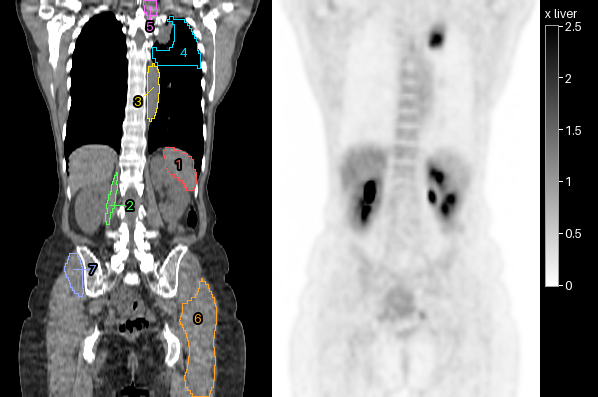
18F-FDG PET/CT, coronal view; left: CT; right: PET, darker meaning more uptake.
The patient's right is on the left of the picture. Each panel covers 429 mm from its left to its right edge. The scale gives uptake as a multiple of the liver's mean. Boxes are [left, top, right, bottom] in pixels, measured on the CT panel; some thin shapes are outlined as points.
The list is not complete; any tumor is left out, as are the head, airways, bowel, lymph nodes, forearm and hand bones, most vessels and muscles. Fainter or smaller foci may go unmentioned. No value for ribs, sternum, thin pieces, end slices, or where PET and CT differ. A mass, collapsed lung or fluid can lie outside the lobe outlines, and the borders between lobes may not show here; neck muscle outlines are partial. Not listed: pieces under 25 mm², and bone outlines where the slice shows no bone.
The plane lies in the back part of the trunk.
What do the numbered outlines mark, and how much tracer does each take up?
1: spleen, mean uptake 0.7 times the liver's
2: right psoas, mean uptake 0.6 times the liver's
3: aorta, mean uptake 0.7 times the liver's
4: left upper lobe, mean uptake 0.2 times the liver's
5: left deep back muscles, mean uptake 0.3 times the liver's
6: left gluteus maximus, mean uptake 0.3 times the liver's
7: right gluteus medius, mean uptake 0.3 times the liver's
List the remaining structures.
Left kidney: [154, 156, 189, 221]; mean uptake 1.7 times the liver's
Right kidney: [75, 184, 104, 230]; mean uptake 2.2 times the liver's
Liver: [68, 147, 115, 193]; mean uptake on this slice 1.0 times the whole liver's mean
Left lower lobe: [148, 66, 202, 171]; mean uptake 0.2 times the liver's
Right lower lobe: [64, 59, 126, 158]; mean uptake 0.2 times the liver's
Right upper lobe: [72, 13, 126, 68]; mean uptake 0.2 times the liver's
Right deep back muscles: [120, 0, 136, 15]; mean uptake 0.4 times the liver's
Right gluteus maximus: [48, 275, 85, 396]; mean uptake 0.3 times the liver's
Left gluteus medius: [179, 253, 200, 299]; mean uptake 0.3 times the liver's
Left psoas: [146, 172, 159, 227]
Left ilium: [160, 244, 186, 296]; mean uptake 0.5 times the liver's
Left hip bone: [163, 325, 178, 365]; mean uptake 0.3 times the liver's
Right ilium: [77, 247, 104, 296]; mean uptake 0.6 times the liver's
Right ischium: [83, 328, 98, 362]
Sacrum: [140, 263, 160, 293] and [101, 263, 123, 290] and [124, 272, 138, 283]; mean uptake 0.4 times the liver's
Left clavicle: [193, 0, 210, 5]
Right clavicle: [56, 0, 80, 12]
Left humerus: [223, 3, 233, 12]
Right humerus: [39, 3, 53, 21]; mean uptake 0.3 times the liver's
Left scapula: outline 211,9 217,9 218,15 215,19 214,34 214,93 212,99 209,99 213,83 214,44 211,31 203,24 201,13 207,16; mean uptake 0.3 times the liver's
Right scapula: [47, 13, 73, 71] and [40, 0, 49, 5] and [51, 84, 52, 90]; mean uptake 0.4 times the liver's
Vertebrae (parts of 17 levels): [137, 0, 140, 8] and [135, 9, 143, 18] and [123, 16, 157, 27] and [128, 28, 135, 37] and [144, 28, 151, 37] and [130, 41, 147, 55] and [128, 56, 145, 68] and [128, 69, 145, 80] and [127, 81, 145, 96] and [126, 97, 144, 112] and [123, 109, 144, 127] and [122, 128, 145, 143] and [120, 144, 144, 162] and [119, 163, 143, 180] and [119, 184, 128, 196] and [135, 184, 143, 196] and [117, 206, 123, 218] and [138, 206, 145, 218] and [107, 222, 128, 252] and [134, 222, 156, 249] and [114, 241, 118, 252] and [145, 241, 149, 249] and [114, 250, 127, 262] and [135, 250, 148, 262]; mean uptake 0.7 times the liver's
Right ribs: [100, 6, 105, 8] and [79, 16, 86, 24] and [116, 16, 123, 21] and [73, 28, 79, 37] and [123, 28, 126, 30] and [127, 41, 129, 46] and [69, 44, 73, 52] and [67, 59, 71, 71] and [67, 78, 70, 90] and [67, 97, 70, 112] and [62, 125, 65, 140] and [63, 159, 64, 171] and [67, 188, 69, 193]
Left ribs: [158, 16, 165, 24] and [186, 19, 195, 27] and [153, 28, 157, 33] and [194, 31, 200, 40] and [149, 41, 151, 46] and [198, 44, 203, 52] and [201, 63, 205, 71] and [201, 78, 204, 90] and [201, 100, 203, 112] and [203, 125, 205, 140] and [202, 156, 204, 171]
On PET there is increased uptake at [157, 191, 162, 202], [158, 169, 170, 183] and [169, 194, 182, 215], in or next to the left kidney (brightest of these: peak above 2.5 times the liver's mean, the top of the scale). On PET there is increased uptake at [88, 181, 103, 221], in or next to the right kidney (peak above 2.5 times the liver's mean, the top of the scale).
There is a focus of increased uptake in the chest, left of the midline, next to the left upper lobe (peak above 2.5 times the liver's mean, the top of the scale), at [157, 31, 170, 46].